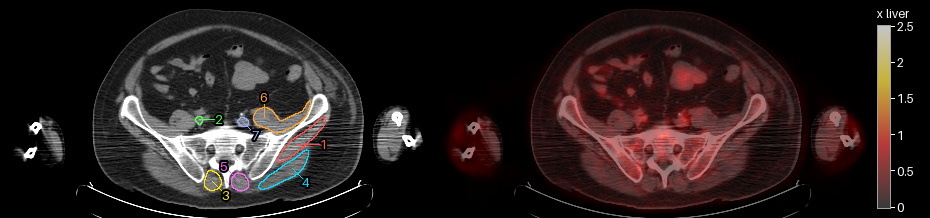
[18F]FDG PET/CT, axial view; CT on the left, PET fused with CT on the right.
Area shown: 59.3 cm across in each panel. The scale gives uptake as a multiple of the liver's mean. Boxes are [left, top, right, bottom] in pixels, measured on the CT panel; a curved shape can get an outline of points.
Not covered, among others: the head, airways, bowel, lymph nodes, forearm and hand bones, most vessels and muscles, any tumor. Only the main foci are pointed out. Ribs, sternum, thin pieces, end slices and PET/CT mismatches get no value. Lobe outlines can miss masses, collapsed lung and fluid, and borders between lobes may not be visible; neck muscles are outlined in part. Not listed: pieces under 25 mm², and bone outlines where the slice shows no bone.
Pelvis.
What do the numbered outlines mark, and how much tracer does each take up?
1: left gluteus medius, mean uptake 0.3 times the liver's
2: right iliac vein
3: right deep back muscles, mean uptake 0.3 times the liver's
4: left gluteus maximus, mean uptake 0.2 times the liver's
5: left deep back muscles, mean uptake 0.3 times the liver's
6: left iliopsoas, mean uptake 0.3 times the liver's
7: left iliac vein
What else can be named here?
Left iliac artery: [250, 109, 255, 113]
Right iliac artery: [195, 109, 204, 114]
Right gluteus maximus: [142, 151, 190, 191]; mean uptake 0.3 times the liver's
Right gluteus medius: outline 124,120 136,126 162,147 171,156 173,162 168,161 132,135 123,125; mean uptake 0.3 times the liver's
Right iliopsoas: [142, 110, 193, 136]; mean uptake 0.4 times the liver's
Left ilium: outline 319,94 326,99 326,111 296,130 280,148 270,167 261,176 252,179 249,174 269,145 270,135 280,136 295,128 307,116 313,98; mean uptake 0.5 times the liver's
Right ilium: outline 129,96 137,99 142,117 154,130 169,138 180,136 180,145 202,169 203,178 199,182 183,170 154,135 121,114 123,103; mean uptake 0.5 times the liver's
Sacrum: [180, 126, 269, 184]; mean uptake 0.6 times the liver's